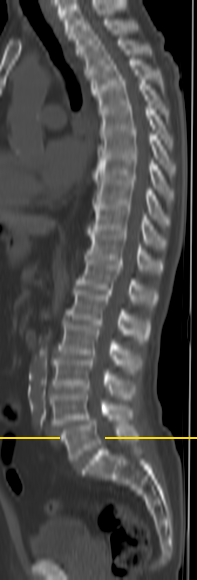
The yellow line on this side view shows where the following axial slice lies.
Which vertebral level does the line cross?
The line crosses the L5 vertebral body.
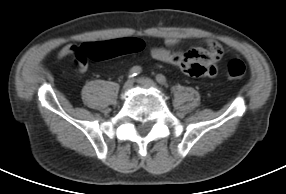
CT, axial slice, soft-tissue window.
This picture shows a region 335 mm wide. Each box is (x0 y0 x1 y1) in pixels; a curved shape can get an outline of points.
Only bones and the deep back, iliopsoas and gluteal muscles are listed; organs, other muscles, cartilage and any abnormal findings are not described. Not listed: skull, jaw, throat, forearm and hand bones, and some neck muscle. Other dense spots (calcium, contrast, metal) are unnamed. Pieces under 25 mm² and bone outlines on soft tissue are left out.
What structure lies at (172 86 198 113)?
Left psoas.
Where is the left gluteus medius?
At (192 118 238 154).
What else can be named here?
Right ilium: outline 44,84 50,86 59,105 69,116 97,123 106,146 103,159 98,157 92,143 79,128 42,104 38,92
Right deep back muscles: (108 141 137 170)
Left iliacus: (190 111 215 121)
Sacrum: (100 122 113 137) and (117 124 129 134) and (176 126 181 134) and (160 125 167 131)
Right gluteus medius: (41 110 91 154)
Right psoas: (83 81 117 109)
Left ilium: outline 237,98 243,100 244,110 241,115 206,131 181,155 179,145 187,128 218,118
Left deep back muscles: (148 141 177 171)
L5 vertebra: (112 92 177 124) and outline 157,125 165,134 150,140 145,146 144,154 140,153 139,145 135,141 121,137 131,128 137,137 144,138
Right iliacus: outline 57,92 72,106 90,112 93,117 89,119 80,118 69,113 60,103